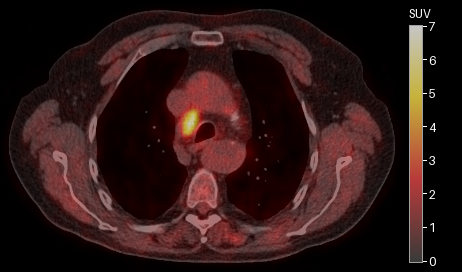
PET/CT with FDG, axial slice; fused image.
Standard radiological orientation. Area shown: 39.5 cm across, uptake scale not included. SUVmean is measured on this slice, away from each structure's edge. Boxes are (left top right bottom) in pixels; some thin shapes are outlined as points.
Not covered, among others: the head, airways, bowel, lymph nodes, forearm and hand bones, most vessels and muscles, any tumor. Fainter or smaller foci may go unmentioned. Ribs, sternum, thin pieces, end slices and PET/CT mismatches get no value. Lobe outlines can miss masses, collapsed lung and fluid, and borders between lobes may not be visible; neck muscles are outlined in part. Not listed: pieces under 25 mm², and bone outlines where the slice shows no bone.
Thoracic level.
| Structure | Location | Uptake |
|---|---|---|
| left upper lobe | (226 51 308 219) | SUVmean 0.4 |
| right upper lobe | (97 50 186 218) | SUVmean 0.3 |
| aorta | (189 73 233 112) and (201 140 246 173) | SUVmean 1.5 |
| left deep back muscles | (209 224 242 246) | SUVmean 1.5 |
| right deep back muscles | (164 224 197 246) | SUVmean 1.0 |
| left scapula | outline 346,156 349,156 351,160 339,171 339,187 332,201 307,226 305,232 287,235 289,232 300,229 332,198 337,185 336,162 339,158 | - |
| right scapula | outline 55,151 66,156 66,178 76,198 102,222 116,228 115,230 100,228 98,221 73,198 64,179 64,167 53,157 | - |
| sternum | (191 31 223 45) | - |
| vertebra | (187 170 217 207) and (186 214 220 233) | SUVmean 1.6 |
| right ribs | (117 50 145 86) and (89 117 96 142) and (89 159 97 181) and (100 190 112 209) and (135 225 159 230) | - |
| left ribs | (303 102 316 135) and (310 151 317 172) and (292 185 306 209) | - |
There is a focus of increased uptake in the chest, near the midline (peak SUV 6.7 in this picture), at (181 108 199 136).